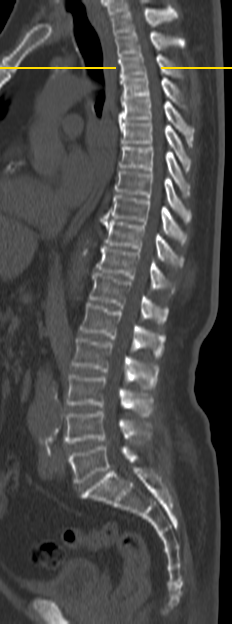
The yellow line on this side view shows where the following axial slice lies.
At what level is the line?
The line crosses the T3 vertebral body.
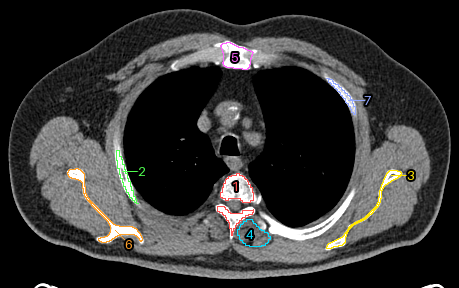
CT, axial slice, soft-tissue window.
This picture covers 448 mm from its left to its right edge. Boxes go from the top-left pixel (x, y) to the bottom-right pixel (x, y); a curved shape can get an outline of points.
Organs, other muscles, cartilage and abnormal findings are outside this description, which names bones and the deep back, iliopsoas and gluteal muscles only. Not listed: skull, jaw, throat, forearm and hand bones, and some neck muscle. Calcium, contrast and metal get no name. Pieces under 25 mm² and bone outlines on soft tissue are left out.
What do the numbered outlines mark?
1: T3
2: right rib 3
3: left scapula
4: left paraspinal muscles
5: sternum
6: right scapula
7: left rib 3
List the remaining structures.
Left rib 4: outline (351, 193) (349, 203) (332, 225) (304, 239) (272, 232) (262, 215) (286, 229) (312, 229) (327, 221)
Right rib 2: (171, 61) to (178, 69)
Right paraspinal muscles: (193, 216) to (227, 242)